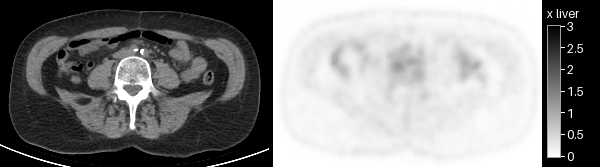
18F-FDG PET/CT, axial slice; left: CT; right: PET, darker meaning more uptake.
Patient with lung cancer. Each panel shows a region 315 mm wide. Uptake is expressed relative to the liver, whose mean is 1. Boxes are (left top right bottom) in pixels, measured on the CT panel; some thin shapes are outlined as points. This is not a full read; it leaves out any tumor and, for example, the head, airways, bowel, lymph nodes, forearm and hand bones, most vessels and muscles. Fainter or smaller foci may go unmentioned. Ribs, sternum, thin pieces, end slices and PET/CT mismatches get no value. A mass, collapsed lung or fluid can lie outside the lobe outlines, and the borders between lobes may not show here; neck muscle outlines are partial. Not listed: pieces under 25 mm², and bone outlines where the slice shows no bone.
The slice passes through the abdomen.
Outlined structures:
Left common iliac artery: (140 49 148 56)
Right common iliac artery: (130 44 137 51)
Left deep back muscles: (138 101 186 137); mean uptake 0.3 times the liver's
Right deep back muscles: (77 100 127 135); mean uptake 0.3 times the liver's
Left psoas: (156 62 177 88); mean uptake 0.3 times the liver's
Right psoas: (88 60 111 88); mean uptake 0.3 times the liver's
Vertebra: (113 57 158 128); mean uptake 0.8 times the liver's